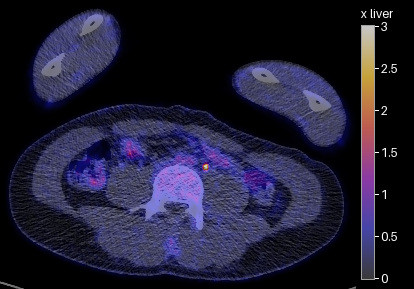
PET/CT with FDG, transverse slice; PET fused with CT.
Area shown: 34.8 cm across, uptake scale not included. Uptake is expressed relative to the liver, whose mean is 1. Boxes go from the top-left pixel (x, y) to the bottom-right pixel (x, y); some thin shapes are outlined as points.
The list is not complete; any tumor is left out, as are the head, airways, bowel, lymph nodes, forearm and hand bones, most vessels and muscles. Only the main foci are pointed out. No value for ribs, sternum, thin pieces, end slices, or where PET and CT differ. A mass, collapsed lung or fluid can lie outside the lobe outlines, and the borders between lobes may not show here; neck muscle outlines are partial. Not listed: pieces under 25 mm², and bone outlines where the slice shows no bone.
Abdomen.
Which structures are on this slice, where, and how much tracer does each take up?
Anatomy and uptake:
- Left common iliac artery: (189, 156) to (197, 164)
- Right common iliac artery: (175, 153) to (184, 159)
- Left common iliac vein: (175, 160) to (184, 162)
- Left deep back muscles: (179, 224) to (240, 266); mean uptake 0.2 times the liver's
- Right deep back muscles: (99, 217) to (169, 263); mean uptake 0.2 times the liver's
- Left psoas: (204, 170) to (246, 215); mean uptake 0.2 times the liver's
- Right psoas: (107, 163) to (152, 204); mean uptake 0.2 times the liver's
- Vertebra: (141, 165) to (203, 229); mean uptake 0.8 times the liver's